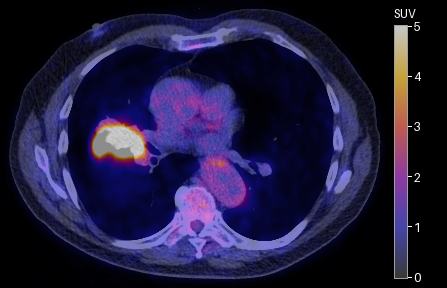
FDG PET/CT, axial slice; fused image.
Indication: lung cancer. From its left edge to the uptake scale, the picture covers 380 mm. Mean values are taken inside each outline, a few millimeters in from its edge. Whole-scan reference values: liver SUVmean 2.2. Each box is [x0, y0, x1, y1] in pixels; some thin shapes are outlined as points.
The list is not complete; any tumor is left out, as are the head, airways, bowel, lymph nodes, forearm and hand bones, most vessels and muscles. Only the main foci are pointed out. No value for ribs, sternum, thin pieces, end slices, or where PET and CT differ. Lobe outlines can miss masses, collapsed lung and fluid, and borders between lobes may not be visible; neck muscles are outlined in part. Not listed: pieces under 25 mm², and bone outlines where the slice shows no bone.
The slice passes through the chest.
| Structure | Location | Uptake |
|---|---|---|
| left lower lobe | [225, 150, 330, 240] | SUVmean 0.5, well below the liver |
| right lower lobe | [69, 145, 196, 238] | SUVmean 0.5, well below the liver |
| right middle lobe | outline 152,78 155,80 147,96 149,123 143,109 146,108 142,104 130,103 123,109 110,110 104,124 88,134 87,146 83,143 83,125 105,93 127,93 | - |
| left upper lobe | [191, 39, 332, 158] | SUVmean 0.2, well below the liver |
| right upper lobe | outline 128,47 155,48 190,57 163,70 158,77 143,81 133,90 105,92 82,125 84,146 69,147 69,114 83,79 100,61 | SUVmean 0.3, well below the liver |
| left atrium | [199, 134, 222, 152] | - |
| aorta | [202, 161, 245, 207] and [154, 78, 196, 120] | SUVmean 1.5, below the liver |
| pulmonary artery | [200, 84, 233, 118] | SUVmean 1.3, below the liver |
| left deep back muscles | [205, 242, 244, 263] | SUVmean 0.9 |
| right deep back muscles | [152, 241, 193, 260] | SUVmean 0.8 |
| left scapula | [335, 171, 350, 192] | - |
| right scapula | outline 37,146 45,152 50,177 62,189 65,197 55,191 46,173 38,165 35,158 | - |
| sternum | [179, 31, 221, 49] | - |
| vertebrae (parts of two levels) | [165, 188, 230, 246] and [189, 238, 205, 250] | SUVmean 1.7 |
| right ribs | [81, 51, 112, 76] and [61, 98, 71, 118] and [59, 132, 67, 153] and [64, 170, 79, 207] and outline 176,213 179,213 181,222 158,243 143,247 114,243 136,241 154,235 172,222 | - |
| left ribs | [274, 36, 304, 58] and [328, 86, 338, 113] and [333, 128, 341, 150] and [326, 162, 336, 188] and outline 218,214 228,227 252,241 274,241 305,220 305,223 287,243 258,249 239,246 215,223 | - |
Focal uptake in the right lung field, in or next to the right middle lobe, at [92, 124, 145, 160]: peak above SUV 5, the top of the scale.